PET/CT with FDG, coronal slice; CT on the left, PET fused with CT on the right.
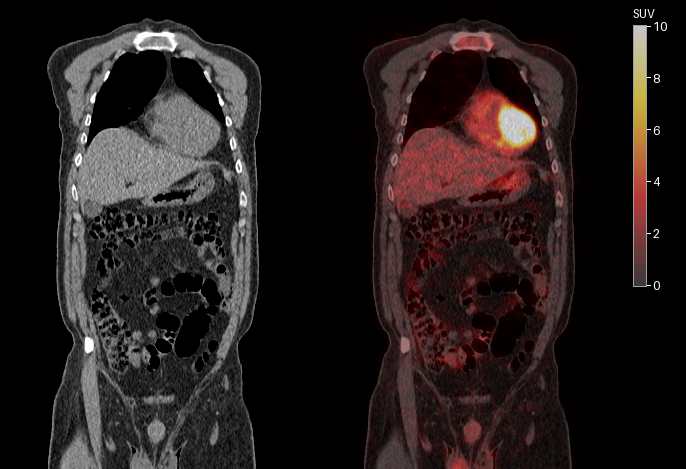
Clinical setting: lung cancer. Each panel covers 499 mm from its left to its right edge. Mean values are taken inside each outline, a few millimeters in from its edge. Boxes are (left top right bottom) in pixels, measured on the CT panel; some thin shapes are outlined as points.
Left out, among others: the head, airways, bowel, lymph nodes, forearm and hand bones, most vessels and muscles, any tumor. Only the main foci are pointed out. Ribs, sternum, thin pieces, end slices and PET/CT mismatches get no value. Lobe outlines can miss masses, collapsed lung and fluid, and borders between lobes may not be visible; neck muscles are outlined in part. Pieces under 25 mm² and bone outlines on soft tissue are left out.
The plane lies in the front part of the trunk.
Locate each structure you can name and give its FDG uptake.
Gallbladder, (82 201 101 217), SUVmean about 1.5. Liver, (77 128 203 205), SUVmean about 2.0. The right middle lobe is at (87 94 152 142), SUVmean about 0.5. The left upper lobe is at (171 58 224 121), SUVmean about 0.3. The right upper lobe is at (96 51 164 100), SUVmean about 0.4. Stomach (141 169 213 207): SUVmean about 1.6. Myocardium, (186 111 219 151), over SUV 10, where the scale ends. Left ventricle, (197 120 215 145), SUVmean about 9.4. Right ventricle (151 92 204 157): SUVmean about 3.6. The right ilium is at (84 336 93 352). The sternum is at (136 32 175 50). Right ribs: (104 71 109 80) and (90 94 95 102) and (85 114 90 125) and (80 133 86 142) and (75 154 81 164) and (72 184 76 198). Left ribs: (204 71 210 82) and (218 96 223 104) and (226 116 231 125) and (230 139 235 149) and (236 159 241 172) and (240 191 246 203).